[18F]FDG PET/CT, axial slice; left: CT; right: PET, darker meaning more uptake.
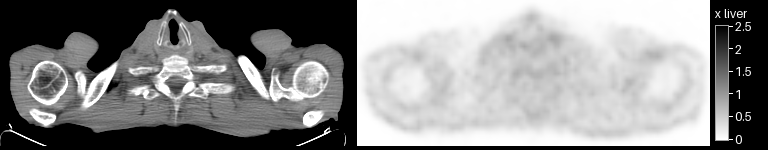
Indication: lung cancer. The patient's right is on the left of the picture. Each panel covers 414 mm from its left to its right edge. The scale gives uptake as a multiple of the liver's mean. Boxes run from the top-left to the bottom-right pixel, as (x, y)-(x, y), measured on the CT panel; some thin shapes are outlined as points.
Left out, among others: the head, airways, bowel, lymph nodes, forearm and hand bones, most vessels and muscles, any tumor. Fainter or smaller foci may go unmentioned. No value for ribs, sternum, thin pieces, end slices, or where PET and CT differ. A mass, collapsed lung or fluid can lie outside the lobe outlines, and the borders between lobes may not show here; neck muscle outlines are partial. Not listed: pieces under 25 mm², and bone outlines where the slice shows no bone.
Lower neck and top of the chest.
Structures:
Left deep back muscles: (182, 98)-(206, 120); mean uptake 0.5 times the liver's
Right deep back muscles: (147, 96)-(170, 118); mean uptake 0.5 times the liver's
Left clavicle: outline (242, 58) (245, 58) (259, 74) (264, 86) (268, 89) (269, 99) (263, 97) (253, 86) (241, 65)
Right clavicle: (78, 69)-(112, 109); mean uptake 0.4 times the liver's
Left humerus: (292, 61)-(328, 99); mean uptake 0.2 times the liver's
Right humerus: (28, 61)-(67, 104); mean uptake 0.2 times the liver's
Left scapula: (269, 76)-(302, 102) and (303, 110)-(322, 125); mean uptake 0.4 times the liver's
Right scapula: (31, 108)-(54, 124) and (76, 73)-(86, 97)
Vertebrae (parts of three levels): (163, 55)-(187, 65) and outline (185, 66) (188, 67) (192, 78) (174, 74) (159, 86) (168, 88) (172, 97) (156, 87) (153, 79) (163, 68) (178, 69) and (184, 83)-(207, 98) and (160, 84)-(167, 87) and (175, 89)-(188, 99) and (144, 89)-(158, 99)
Right ribs: (129, 66)-(144, 74) and (132, 86)-(148, 94)
Left ribs: (204, 65)-(225, 72) and (199, 83)-(232, 92)